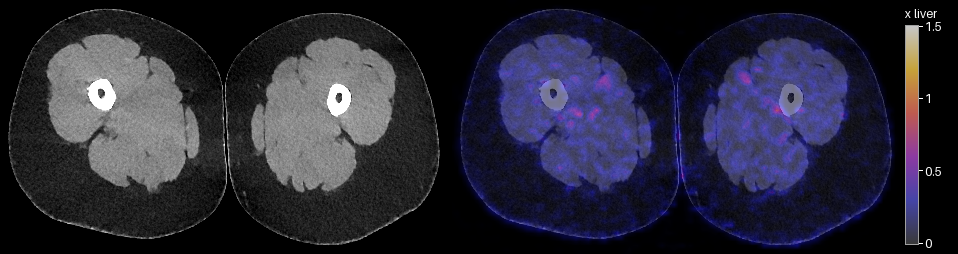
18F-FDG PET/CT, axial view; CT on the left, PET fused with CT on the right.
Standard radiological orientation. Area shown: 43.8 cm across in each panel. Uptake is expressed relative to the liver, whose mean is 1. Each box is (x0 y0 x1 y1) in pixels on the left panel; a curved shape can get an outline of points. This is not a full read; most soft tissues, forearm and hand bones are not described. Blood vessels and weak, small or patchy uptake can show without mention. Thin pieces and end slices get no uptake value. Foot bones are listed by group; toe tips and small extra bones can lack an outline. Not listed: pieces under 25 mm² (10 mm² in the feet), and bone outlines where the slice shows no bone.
The slice passes through the thighs.
Structures:
- Left femur: (327 82 350 115); about 0.1 x liver
- Right femur: (89 77 115 109); about 0.1 x liver